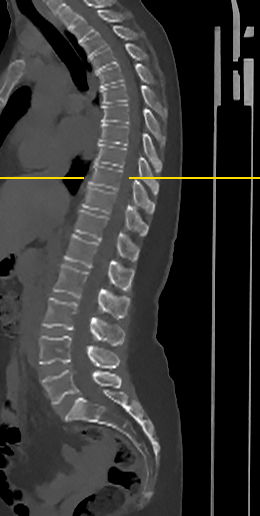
The yellow line on this side view shows where the following axial slice lies.
The slice is at T10.
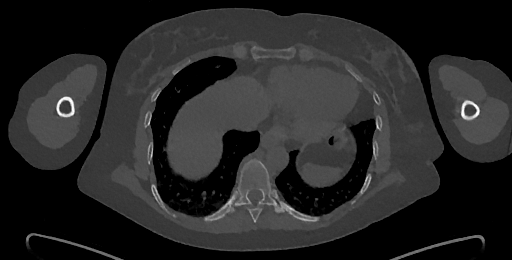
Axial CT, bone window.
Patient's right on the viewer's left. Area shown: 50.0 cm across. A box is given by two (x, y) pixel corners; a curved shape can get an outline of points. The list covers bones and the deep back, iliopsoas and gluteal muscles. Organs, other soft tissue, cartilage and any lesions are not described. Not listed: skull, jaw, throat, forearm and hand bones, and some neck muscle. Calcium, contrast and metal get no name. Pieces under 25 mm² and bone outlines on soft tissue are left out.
| Structure | Location |
|---|---|
| part of T9 | (250, 208)-(260, 222) |
| T10 | (229, 159)-(283, 215) |
| left rib 5 | (346, 68)-(362, 80) |
| left rib 6 | (374, 92)-(380, 105) |
| left rib 7 | (375, 117)-(380, 130) |
| left rib 8 | (372, 141)-(377, 159) |
| left rib 9 | (351, 175)-(370, 204) |
| left rib 10 | outline (272, 190) (290, 208) (304, 215) (314, 217) (316, 220) (298, 219) (283, 211) (273, 199) |
| right rib 5 | (172, 63)-(187, 74) |
| right rib 6 | (151, 89)-(160, 102) |
| right rib 7 | (144, 112)-(151, 128) |
| right rib 8 | (147, 143)-(153, 165) |
| right rib 9 | (152, 185)-(176, 217) |
| right rib 10 | (205, 190)-(238, 220) |
| sternum | (251, 47)-(293, 58) |
| left humerus | (461, 99)-(479, 119) |
| right humerus | (55, 96)-(74, 118) |
| left paraspinal muscles | (258, 211)-(299, 230) |
| right paraspinal muscles | (215, 211)-(250, 230) |